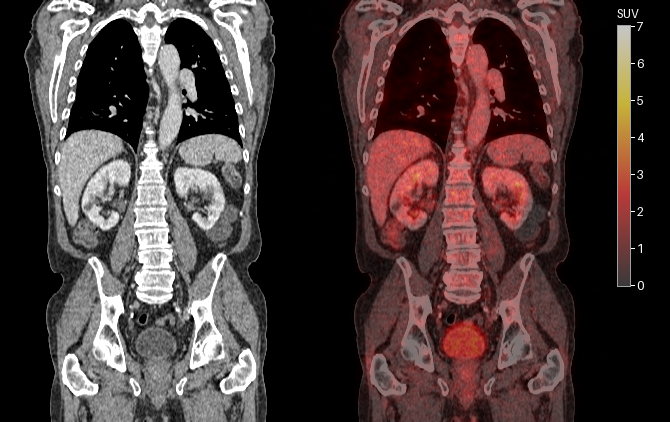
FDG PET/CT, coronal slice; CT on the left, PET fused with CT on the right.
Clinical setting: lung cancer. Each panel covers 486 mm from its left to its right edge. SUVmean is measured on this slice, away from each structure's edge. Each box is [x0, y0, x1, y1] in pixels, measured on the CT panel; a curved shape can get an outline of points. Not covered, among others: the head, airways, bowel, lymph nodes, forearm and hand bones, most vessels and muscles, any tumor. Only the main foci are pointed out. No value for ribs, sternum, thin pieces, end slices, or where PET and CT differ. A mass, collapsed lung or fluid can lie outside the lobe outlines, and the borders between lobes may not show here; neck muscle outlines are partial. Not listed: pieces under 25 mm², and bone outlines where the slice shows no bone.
The plane lies in the back part of the trunk.
[{"structure": "right adrenal gland", "location": "[121, 150, 125, 153]"}, {"structure": "urinary bladder", "location": "[136, 334, 174, 355]", "uptake": "peak SUV 3.4 in this picture"}, {"structure": "left kidney", "location": "[173, 167, 224, 230]", "uptake": "SUVmean 2.2"}, {"structure": "right kidney", "location": "[81, 159, 130, 230]", "uptake": "SUVmean 2.1"}, {"structure": "liver", "location": "[59, 131, 122, 224]", "uptake": "SUVmean 2.0"}, {"structure": "left lower lobe", "location": "[177, 94, 241, 145]", "uptake": "SUVmean 0.6"}, {"structure": "right lower lobe", "location": "[65, 71, 146, 151]", "uptake": "SUVmean 0.6"}, {"structure": "left upper lobe", "location": "[165, 19, 232, 104]", "uptake": "SUVmean 0.4"}, {"structure": "right upper lobe", "location": "[76, 21, 142, 98]", "uptake": "SUVmean 0.5"}, {"structure": "spleen", "location": "[179, 135, 241, 166]", "uptake": "SUVmean 1.7"}, {"structure": "aorta", "location": "[158, 45, 182, 147]", "uptake": "SUVmean 1.9"}, {"structure": "pulmonary artery", "location": "[179, 71, 196, 98]", "uptake": "SUVmean 2.0"}, {"structure": "left deep back muscles", "location": "[157, 0, 171, 5]"}, {"structure": "right deep back muscles", "location": "[125, 0, 143, 8]"}, {"structure": "left gluteus medius", "location": "[217, 263, 256, 346]", "uptake": "SUVmean 0.6"}, {"structure": "right gluteus medius", "location": "[60, 264, 93, 355]", "uptake": "SUVmean 0.6"}, {"structure": "left gluteus minimus", "location": "outline 214,300 218,300 225,327 228,328 230,335 234,339 235,346 230,346 226,342 217,327 217,323 212,318 212,302", "uptake": "SUVmean 0.7"}, {"structure": "right gluteus minimus", "location": "outline 96,304 99,306 100,316 95,335 86,350 76,353 74,351 82,344 85,338 92,318 92,311", "uptake": "SUVmean 0.7"}, {"structure": "left psoas", "location": "[165, 191, 194, 267]", "uptake": "SUVmean 1.1"}, {"structure": "left iliacus", "location": "[191, 266, 210, 295]", "uptake": "SUVmean 0.7"}, {"structure": "right psoas", "location": "[112, 195, 133, 267]", "uptake": "SUVmean 0.6"}, {"structure": "right iliopsoas", "location": "[104, 264, 119, 292]", "uptake": "SUVmean 0.6"}, {"structure": "left ilium and acetabulum", "location": "[189, 253, 225, 368]", "uptake": "SUVmean 0.7"}, {"structure": "left inferior pubic (ischiopubic) ramus and ischium", "location": "[176, 377, 186, 395]", "uptake": "SUVmean 0.6"}, {"structure": "right ilium and acetabulum", "location": "[89, 257, 125, 372]", "uptake": "SUVmean 0.7"}, {"structure": "right inferior pubic (ischiopubic) ramus and ischium", "location": "[129, 379, 139, 395]"}, {"structure": "sacrum", "location": "[137, 291, 171, 303] and [121, 300, 122, 305]", "uptake": "SUVmean 1.1"}, {"structure": "left clavicle", "location": "[209, 0, 233, 8]", "uptake": "SUVmean 0.8"}, {"structure": "right clavicle", "location": "[70, 0, 92, 14]", "uptake": "SUVmean 0.7"}, {"structure": "left femur", "location": "[220, 349, 255, 393] and [204, 341, 224, 359]", "uptake": "SUVmean 0.4"}, {"structure": "right femur", "location": "[62, 354, 97, 395] and [93, 345, 108, 361]", "uptake": "SUVmean 0.4"}, {"structure": "left humerus", "location": "[242, 8, 246, 12]"}, {"structure": "left scapula", "location": "outline 215,8 221,8 223,11 235,11 241,19 239,29 246,45 251,102 248,98 236,43 231,32 216,22 214,18 and [234, 0, 255, 5]", "uptake": "SUVmean 0.8"}, {"structure": "right scapula", "location": "outline 84,15 88,19 86,29 71,38 66,45 56,90 56,119 53,121 49,106 49,86 56,54 62,48 63,32 60,26 67,19 81,19 and [48, 0, 70, 10]", "uptake": "SUVmean 0.9"}, {"structure": "vertebrae (parts of 13 levels)", "location": "[139, 4, 159, 14] and [125, 8, 144, 22] and [154, 9, 173, 22] and [140, 28, 160, 44] and [142, 45, 158, 57] and [143, 58, 154, 70] and [144, 131, 155, 145] and [141, 150, 161, 164] and [139, 167, 163, 183] and [136, 188, 166, 203] and [134, 208, 166, 226] and [136, 229, 169, 248] and [139, 249, 171, 267] and [135, 270, 174, 290]", "uptake": "SUVmean 1.7"}, {"structure": "right ribs", "location": "outline 121,9 125,11 126,16 120,16 119,18 114,18 113,20 104,23 102,27 92,35 92,30 96,24 104,19 108,19 111,15 and [134, 28, 139, 35] and [80, 45, 87, 55] and [74, 60, 81, 68] and [70, 77, 75, 85] and [68, 92, 75, 102] and [62, 109, 69, 119] and [59, 128, 65, 140] and [55, 152, 58, 162] and [55, 186, 59, 194]"}, {"structure": "left ribs", "location": "outline 176,9 179,11 187,11 188,13 195,15 205,24 205,27 202,27 199,23 191,20 190,18 173,16 and [161, 28, 165, 35] and [214, 39, 220, 50] and [219, 54, 225, 63] and [225, 69, 232, 78] and [231, 84, 237, 95] and [235, 103, 241, 113] and [239, 126, 244, 136] and [243, 150, 247, 160] and [245, 184, 248, 192]"}]